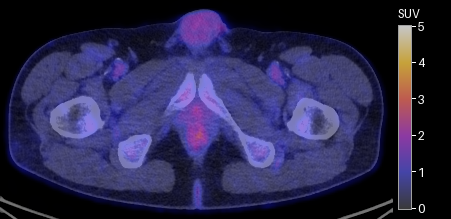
[18F]FDG PET/CT, axial slice; fused image.
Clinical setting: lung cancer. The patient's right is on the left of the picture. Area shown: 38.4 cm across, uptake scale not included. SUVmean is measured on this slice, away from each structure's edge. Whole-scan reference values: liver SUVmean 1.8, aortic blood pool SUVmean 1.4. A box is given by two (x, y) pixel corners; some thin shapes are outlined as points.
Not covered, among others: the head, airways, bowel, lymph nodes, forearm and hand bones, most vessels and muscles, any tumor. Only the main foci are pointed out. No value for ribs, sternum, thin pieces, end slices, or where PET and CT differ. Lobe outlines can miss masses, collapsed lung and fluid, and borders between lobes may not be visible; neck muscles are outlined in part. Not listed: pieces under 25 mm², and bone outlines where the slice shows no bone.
The slice passes through the pelvis.
[{"structure": "left gluteus maximus", "location": "(224, 149)-(344, 192)", "uptake": "SUVmean 0.5"}, {"structure": "right gluteus maximus", "location": "(45, 144)-(172, 190)", "uptake": "SUVmean 0.5"}, {"structure": "left iliopsoas", "location": "(289, 83)-(307, 101)", "uptake": "SUVmean 0.9"}, {"structure": "right iliopsoas", "location": "(87, 80)-(103, 98)", "uptake": "SUVmean 0.7"}, {"structure": "left ischium and pubic bone", "location": "outline (203, 72) (241, 132) (271, 143) (274, 154) (268, 165) (256, 167) (251, 164) (236, 133) (200, 98) (198, 86)", "uptake": "SUVmean 1.1"}, {"structure": "right ischium", "location": "(118, 135)-(151, 168)", "uptake": "SUVmean 1.0"}, {"structure": "right pubic bone", "location": "(165, 72)-(194, 114)", "uptake": "SUVmean 1.4"}, {"structure": "left femur", "location": "(289, 98)-(339, 140)", "uptake": "SUVmean 0.7"}, {"structure": "right femur", "location": "(49, 96)-(101, 139)", "uptake": "SUVmean 0.7"}]